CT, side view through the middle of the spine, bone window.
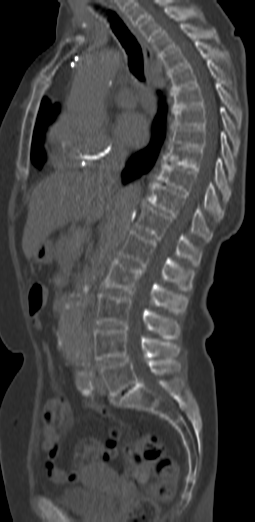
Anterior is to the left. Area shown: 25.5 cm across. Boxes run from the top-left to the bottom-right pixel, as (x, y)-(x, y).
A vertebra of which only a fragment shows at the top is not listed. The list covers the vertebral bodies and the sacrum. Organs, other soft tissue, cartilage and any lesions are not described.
[{"structure": "T1", "location": "(128, 6)-(144, 21)"}, {"structure": "T2", "location": "(140, 21)-(158, 36)"}, {"structure": "T3", "location": "(153, 34)-(171, 52)"}, {"structure": "T4", "location": "(163, 49)-(184, 70)"}, {"structure": "T5", "location": "(171, 68)-(194, 88)"}, {"structure": "T6", "location": "(174, 87)-(202, 107)"}, {"structure": "T7", "location": "(174, 108)-(205, 125)"}, {"structure": "T8", "location": "(173, 129)-(205, 147)"}, {"structure": "T9", "location": "(169, 149)-(202, 168)"}, {"structure": "T10", "location": "(159, 166)-(194, 190)"}, {"structure": "T11", "location": "(150, 186)-(184, 212)"}, {"structure": "T12", "location": "(137, 206)-(169, 236)"}, {"structure": "L1", "location": "(123, 234)-(153, 263)"}, {"structure": "L2", "location": "(106, 263)-(139, 290)"}, {"structure": "L3", "location": "(98, 294)-(130, 323)"}, {"structure": "L4", "location": "(95, 330)-(127, 357)"}, {"structure": "L5", "location": "(102, 362)-(135, 393)"}, {"structure": "sacrum and coccyx", "location": "(117, 378)-(200, 512)"}]